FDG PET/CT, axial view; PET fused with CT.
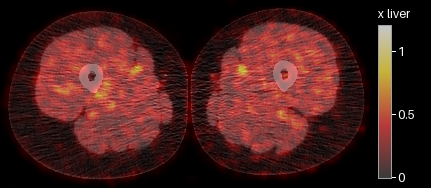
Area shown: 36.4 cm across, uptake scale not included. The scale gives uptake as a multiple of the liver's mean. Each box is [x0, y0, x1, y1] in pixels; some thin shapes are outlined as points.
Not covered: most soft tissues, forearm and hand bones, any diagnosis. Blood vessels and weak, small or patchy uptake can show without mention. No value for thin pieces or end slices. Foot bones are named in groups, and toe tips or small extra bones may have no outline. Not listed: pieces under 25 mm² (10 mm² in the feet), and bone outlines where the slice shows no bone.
Thigh level.
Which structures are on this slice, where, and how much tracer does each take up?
Outlined structures:
Left femur: [273, 60, 297, 91]; mean uptake 0.3 times the liver's
Right femur: [79, 63, 103, 92]; mean uptake 0.2 times the liver's